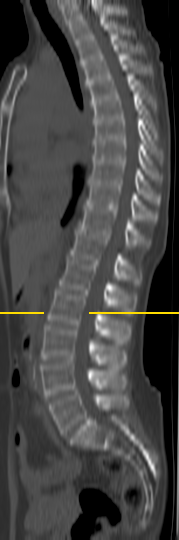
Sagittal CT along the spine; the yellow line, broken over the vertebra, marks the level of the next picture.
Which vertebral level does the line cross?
The slice is at L2.
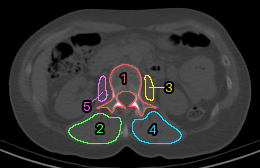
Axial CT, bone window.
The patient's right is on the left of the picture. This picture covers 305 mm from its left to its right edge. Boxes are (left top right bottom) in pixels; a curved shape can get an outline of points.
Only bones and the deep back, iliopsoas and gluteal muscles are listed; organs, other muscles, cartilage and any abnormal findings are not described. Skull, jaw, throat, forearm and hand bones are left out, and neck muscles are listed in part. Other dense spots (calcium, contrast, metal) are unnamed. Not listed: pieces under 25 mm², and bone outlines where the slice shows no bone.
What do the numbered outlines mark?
1: L2 vertebra
2: right deep back muscles
3: left psoas
4: left deep back muscles
5: right psoas
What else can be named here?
Part of L1: (121 127 127 136)
Left 10th rib: (227 77 231 87)
Left 11th rib: (213 105 218 114)